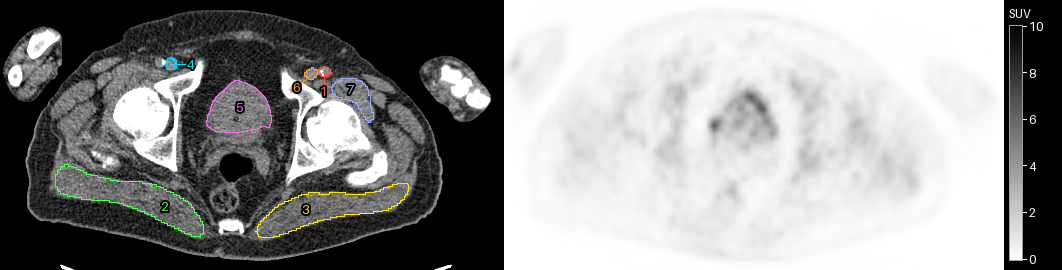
FDG PET/CT, transverse slice; CT on the left, PET in inverted gray scale on the right.
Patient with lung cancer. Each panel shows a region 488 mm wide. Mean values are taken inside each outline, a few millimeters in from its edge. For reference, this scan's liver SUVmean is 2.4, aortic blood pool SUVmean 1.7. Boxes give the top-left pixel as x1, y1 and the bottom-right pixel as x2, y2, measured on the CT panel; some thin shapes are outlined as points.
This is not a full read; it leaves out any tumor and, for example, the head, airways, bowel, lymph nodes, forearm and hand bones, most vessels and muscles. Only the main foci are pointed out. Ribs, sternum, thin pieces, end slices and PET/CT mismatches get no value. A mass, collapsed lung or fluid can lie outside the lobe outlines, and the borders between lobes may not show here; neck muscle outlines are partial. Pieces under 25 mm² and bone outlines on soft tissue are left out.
The slice passes through the pelvis.
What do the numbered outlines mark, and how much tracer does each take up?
1: left femoral artery
2: right gluteus maximus, SUVmean about 0.7
3: left gluteus maximus, SUVmean about 0.6
4: right femoral vein
5: urinary bladder, peak SUV 6.6 in this picture
6: left femoral vein
7: left iliopsoas, SUVmean about 0.8
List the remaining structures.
Right femoral artery: x1=155 y1=58 x2=163 y2=66
Right gluteus medius: x1=60 y1=120 x2=102 y2=168; SUVmean about 1.3
Right gluteus minimus: x1=92 y1=138 x2=102 y2=148
Right iliopsoas: x1=111 y1=63 x2=153 y2=80; SUVmean about 0.8
Left ilium, acetabulum and superior pubic ramus: outline 281,70 322,97 305,112 303,122 308,120 311,140 333,157 327,166 300,174 290,182 286,175 294,159 297,106 281,89; SUVmean about 1.9
Right ilium, acetabulum and superior pubic ramus: outline 200,61 203,71 199,85 180,100 177,112 174,171 138,153 134,143 155,133 163,104 167,103 155,84 187,74; SUVmean about 1.7
Coccyx or lowest sacrum: x1=218 y1=220 x2=242 y2=231
Left femur: x1=307 y1=100 x2=369 y2=155 and x1=349 y1=152 x2=386 y2=184; SUVmean about 1.2
Right femur: x1=113 y1=87 x2=168 y2=140 and x1=104 y1=158 x2=111 y2=165; SUVmean about 0.9
On PET there is increased uptake at x1=207 y1=120 x2=215 y2=130 and x1=240 y1=92 x2=265 y2=124, in or next to the urinary bladder (brightest of these: peak SUV 6.6 in this picture).